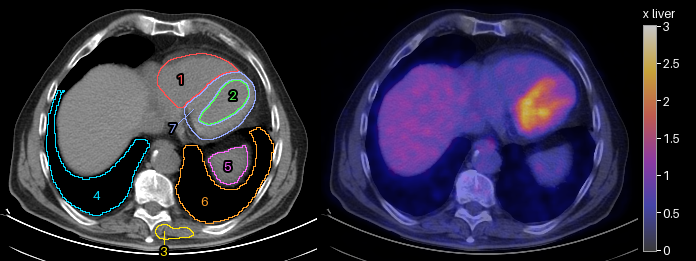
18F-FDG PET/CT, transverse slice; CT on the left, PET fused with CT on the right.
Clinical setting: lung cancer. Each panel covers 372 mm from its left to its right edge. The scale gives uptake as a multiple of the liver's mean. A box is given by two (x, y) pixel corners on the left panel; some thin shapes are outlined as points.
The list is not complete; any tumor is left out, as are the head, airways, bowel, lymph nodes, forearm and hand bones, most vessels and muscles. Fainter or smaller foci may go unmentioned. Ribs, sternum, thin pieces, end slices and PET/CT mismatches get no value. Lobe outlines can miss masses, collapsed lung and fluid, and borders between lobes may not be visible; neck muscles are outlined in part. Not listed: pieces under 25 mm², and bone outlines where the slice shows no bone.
Level of the lung bases and upper abdomen.
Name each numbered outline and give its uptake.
1: right ventricle, mean uptake 0.7 times the liver's
2: left ventricle, mean uptake 1.4 times the liver's
3: left deep back muscles, mean uptake 0.4 times the liver's
4: right lower lobe, mean uptake 0.4 times the liver's
5: spleen, mean uptake 0.6 times the liver's
6: left lower lobe, mean uptake 0.3 times the liver's
7: myocardium, mean uptake 1.5 times the liver's
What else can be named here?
Liver: (57, 65)-(147, 174); here 1.0 times the whole liver's mean
Right middle lobe: outline (124, 35) (133, 35) (149, 42) (149, 55) (134, 65) (124, 57) (98, 61) (89, 66) (67, 88) (61, 91) (57, 89) (75, 65) (98, 45) (106, 39); mean uptake 0.2 times the liver's
Right atrium: (151, 85)-(177, 120); mean uptake 0.7 times the liver's
Aorta: (152, 148)-(181, 173); mean uptake 0.7 times the liver's
Inferior vena cava: (137, 113)-(163, 133); mean uptake 0.7 times the liver's
Right deep back muscles: (109, 220)-(146, 237); mean uptake 0.4 times the liver's
Sternum: (151, 20)-(184, 35)
Vertebra: (136, 171)-(172, 207) and (134, 210)-(169, 228); mean uptake 0.7 times the liver's
Right ribs: (68, 47)-(88, 67) and (47, 83)-(56, 100) and (39, 114)-(45, 134) and (41, 153)-(48, 177) and outline (63, 202) (81, 216) (93, 221) (94, 224) (84, 224) (79, 222) (64, 208)
Left ribs: (250, 58)-(270, 90) and (272, 109)-(278, 129) and (272, 143)-(281, 165) and (255, 179)-(270, 203) and (202, 221)-(233, 233)